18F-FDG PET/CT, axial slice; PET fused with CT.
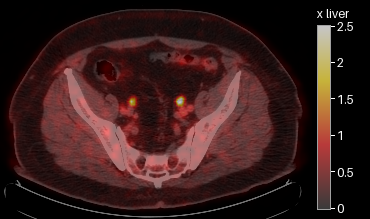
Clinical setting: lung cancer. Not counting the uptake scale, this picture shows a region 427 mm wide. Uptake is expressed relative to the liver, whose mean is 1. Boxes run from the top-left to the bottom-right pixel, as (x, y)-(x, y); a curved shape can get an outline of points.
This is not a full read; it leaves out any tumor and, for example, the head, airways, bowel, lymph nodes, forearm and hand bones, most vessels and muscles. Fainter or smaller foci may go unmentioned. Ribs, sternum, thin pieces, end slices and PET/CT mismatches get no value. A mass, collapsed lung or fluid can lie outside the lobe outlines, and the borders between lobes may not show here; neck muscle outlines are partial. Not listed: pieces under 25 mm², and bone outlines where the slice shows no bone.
Pelvic level.
[{"structure": "left iliac artery", "location": "(187, 105)-(192, 111)"}, {"structure": "right iliac artery", "location": "(121, 109)-(125, 114)"}, {"structure": "left iliac vein", "location": "(179, 107)-(187, 115)"}, {"structure": "right iliac vein", "location": "(126, 108)-(132, 115)"}, {"structure": "left deep back muscles", "location": "(169, 180)-(179, 185)"}, {"structure": "right deep back muscles", "location": "(133, 179)-(150, 185)"}, {"structure": "left gluteus maximus", "location": "outline (258, 142) (263, 142) (262, 152) (250, 164) (225, 172) (200, 184) (191, 182) (198, 171) (219, 156)", "uptake": "mean uptake 0.3 times the liver's"}, {"structure": "right gluteus maximus", "location": "(47, 142)-(125, 185)", "uptake": "mean uptake 0.3 times the liver's"}, {"structure": "left gluteus medius", "location": "(213, 82)-(268, 151)", "uptake": "mean uptake 0.3 times the liver's"}, {"structure": "right gluteus medius", "location": "(42, 89)-(103, 154)", "uptake": "mean uptake 0.4 times the liver's"}, {"structure": "left gluteus minimus", "location": "outline (243, 76) (252, 80) (245, 108) (235, 121) (223, 127) (222, 124) (237, 104) (239, 83)", "uptake": "mean uptake 0.3 times the liver's"}, {"structure": "right gluteus minimus", "location": "outline (61, 80) (65, 82) (70, 103) (91, 128) (93, 135) (83, 130) (65, 111) (58, 95)", "uptake": "mean uptake 0.4 times the liver's"}, {"structure": "left iliopsoas", "location": "(194, 69)-(235, 117)", "uptake": "mean uptake 0.3 times the liver's"}, {"structure": "right iliopsoas", "location": "(79, 80)-(117, 120)", "uptake": "mean uptake 0.4 times the liver's"}, {"structure": "left ilium", "location": "outline (239, 71) (235, 105) (218, 126) (200, 161) (192, 169) (190, 168) (191, 145) (196, 124) (219, 107)", "uptake": "mean uptake 0.5 times the liver's"}, {"structure": "right ilium", "location": "outline (66, 69) (71, 70) (88, 107) (101, 119) (114, 126) (123, 169) (116, 166) (95, 130) (75, 109) (64, 72)", "uptake": "mean uptake 0.5 times the liver's"}, {"structure": "sacrum", "location": "outline (191, 129) (193, 132) (189, 147) (188, 168) (177, 177) (165, 179) (160, 186) (156, 187) (152, 181) (137, 177) (127, 169) (117, 130) (122, 132) (126, 143) (138, 152) (135, 165) (142, 170) (148, 156) (165, 156) (166, 166) (173, 169) (179, 160) (177, 150) (185, 142)", "uptake": "mean uptake 0.5 times the liver's"}]
There is increased uptake outside the named organs at (177, 98)-(182, 103) (peak over 2.5 x liver, where the scale ends).